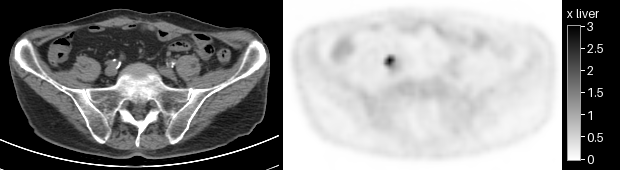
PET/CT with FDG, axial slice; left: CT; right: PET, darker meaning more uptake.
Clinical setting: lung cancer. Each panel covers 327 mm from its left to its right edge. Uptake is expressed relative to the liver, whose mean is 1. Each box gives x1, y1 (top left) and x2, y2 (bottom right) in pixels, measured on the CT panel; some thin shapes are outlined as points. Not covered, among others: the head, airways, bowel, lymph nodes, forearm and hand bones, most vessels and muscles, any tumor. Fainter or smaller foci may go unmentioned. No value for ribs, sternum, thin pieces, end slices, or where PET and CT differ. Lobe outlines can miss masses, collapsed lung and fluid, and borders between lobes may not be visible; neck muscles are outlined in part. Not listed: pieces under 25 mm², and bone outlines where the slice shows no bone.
Pelvis.
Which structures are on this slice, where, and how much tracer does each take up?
[{"structure": "left iliac artery", "location": "x1=167 y1=59 x2=175 y2=66"}, {"structure": "right iliac artery", "location": "x1=109 y1=59 x2=119 y2=66"}, {"structure": "left iliac vein", "location": "x1=158 y1=66 x2=174 y2=78"}, {"structure": "right iliac vein", "location": "x1=105 y1=65 x2=116 y2=76"}, {"structure": "left deep back muscles", "location": "x1=142 y1=126 x2=165 y2=148", "uptake": "mean uptake 0.4 times the liver's"}, {"structure": "right deep back muscles", "location": "x1=110 y1=125 x2=133 y2=148", "uptake": "mean uptake 0.4 times the liver's"}, {"structure": "left gluteus maximus", "location": "x1=190 y1=124 x2=207 y2=135"}, {"structure": "right gluteus maximus", "location": "x1=70 y1=122 x2=85 y2=134"}, {"structure": "left gluteus medius", "location": "outline 257,71 261,71 259,80 238,102 206,122 195,121 212,97", "uptake": "mean uptake 0.3 times the liver's"}, {"structure": "right gluteus medius", "location": "outline 22,71 65,97 78,110 81,119 70,118 43,98 26,82", "uptake": "mean uptake 0.3 times the liver's"}, {"structure": "left iliopsoas", "location": "x1=176 y1=56 x2=239 y2=87", "uptake": "mean uptake 0.2 times the liver's"}, {"structure": "right iliopsoas", "location": "x1=44 y1=56 x2=99 y2=87", "uptake": "mean uptake 0.3 times the liver's"}, {"structure": "left ilium", "location": "outline 253,41 257,41 264,49 265,58 262,64 249,75 207,96 182,137 171,143 166,130 173,115 188,102 192,90 212,88 235,75", "uptake": "mean uptake 0.5 times the liver's"}, {"structure": "right ilium", "location": "outline 24,39 30,43 40,68 50,78 65,87 85,90 87,99 105,117 110,129 104,142 94,138 68,94 19,65 15,58 15,47", "uptake": "mean uptake 0.5 times the liver's"}, {"structure": "sacrum", "location": "outline 147,74 156,75 167,87 188,89 191,92 187,100 174,105 171,117 165,117 160,111 156,119 144,127 136,141 138,127 123,120 118,110 111,119 108,118 105,107 100,102 91,101 87,90 112,87 123,75 142,77", "uptake": "mean uptake 0.6 times the liver's"}]
Further areas of uptake in the abdomen or pelvis: x1=104 y1=58 x2=109 y2=64; peak above 3 times the liver's mean, the top of the scale.